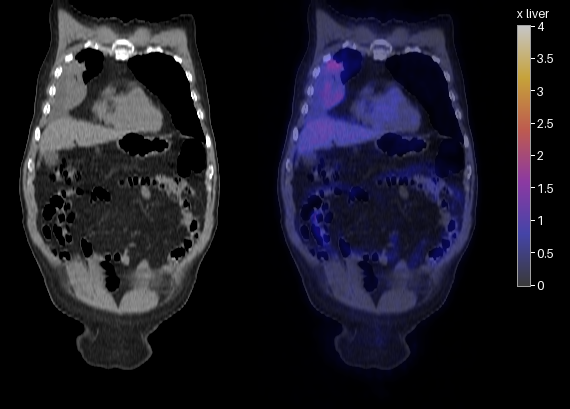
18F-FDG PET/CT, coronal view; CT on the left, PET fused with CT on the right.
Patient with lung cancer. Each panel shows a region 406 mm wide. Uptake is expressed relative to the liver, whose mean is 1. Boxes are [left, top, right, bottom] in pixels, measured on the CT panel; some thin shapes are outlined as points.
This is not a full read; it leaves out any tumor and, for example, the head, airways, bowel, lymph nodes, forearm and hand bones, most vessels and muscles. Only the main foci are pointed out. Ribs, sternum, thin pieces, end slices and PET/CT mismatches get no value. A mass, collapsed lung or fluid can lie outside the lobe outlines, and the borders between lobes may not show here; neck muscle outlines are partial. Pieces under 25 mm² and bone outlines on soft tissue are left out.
The plane lies in the front part of the trunk.
| Structure | Location | Uptake |
|---|---|---|
| gallbladder | [45, 150, 58, 168] | about 0.5 x liver |
| liver | outline 64,116 69,116 74,122 89,122 90,125 99,125 100,128 109,128 110,131 126,131 126,133 123,136 118,136 117,139 108,139 107,143 95,143 94,146 78,146 74,139 73,149 48,149 41,156 39,168 37,168 37,159 40,158 41,134 50,122 54,122 55,119 63,119 | mean uptake on this slice 0.9 times the whole liver's mean |
| lower lobe of the left lung | [201, 134, 203, 139] | - |
| upper lobe of the left lung | [130, 53, 201, 136] | about 0.1 x liver |
| upper lobe of the right lung | [79, 50, 101, 77] | - |
| stomach with its contents | [116, 131, 170, 158] | about 0.3 x liver |
| heart muscle | [139, 103, 163, 130] | - |
| right atrium | [97, 103, 105, 111] | - |
| left ventricle | [148, 112, 159, 127] | - |
| right ventricle | [105, 87, 150, 130] | about 0.7 x liver |
| sternum | [112, 37, 133, 58] | - |
| right ribs | [85, 41, 95, 46] and [66, 53, 71, 61] and [55, 69, 60, 77] and [50, 87, 54, 96] and [44, 103, 49, 111] and [35, 128, 39, 139] | - |
| left ribs | [149, 47, 162, 52] and [174, 56, 181, 61] and [186, 72, 191, 80] and [191, 91, 195, 99] and [198, 109, 202, 118] and [206, 134, 210, 146] and [209, 165, 212, 174] | - |